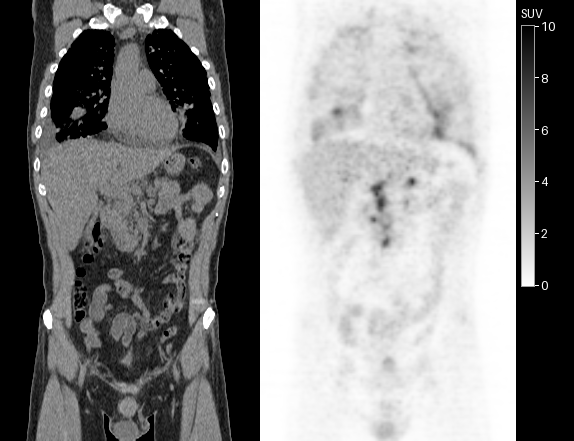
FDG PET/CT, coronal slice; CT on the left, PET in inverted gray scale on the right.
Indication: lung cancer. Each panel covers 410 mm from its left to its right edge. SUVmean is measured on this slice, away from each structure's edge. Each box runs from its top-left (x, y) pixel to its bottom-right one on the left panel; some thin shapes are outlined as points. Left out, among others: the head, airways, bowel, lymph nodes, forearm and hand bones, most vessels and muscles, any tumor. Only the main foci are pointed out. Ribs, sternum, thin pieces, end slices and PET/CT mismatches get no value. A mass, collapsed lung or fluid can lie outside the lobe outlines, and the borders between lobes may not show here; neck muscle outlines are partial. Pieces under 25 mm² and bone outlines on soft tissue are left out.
The plane lies in the middle of the trunk.
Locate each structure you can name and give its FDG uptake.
| Structure | Location | Uptake |
|---|---|---|
| gallbladder | (93, 203) to (100, 217) and (86, 221) to (92, 232) | - |
| liver | (41, 139) to (173, 250) | SUVmean 2.2 |
| right upper lobe | (58, 38) to (112, 83) | SUVmean 1.5, below the liver |
| pancreas | (111, 197) to (132, 230) and (154, 176) to (179, 198) and (134, 212) to (136, 217) | SUVmean 1.4 away from the foci, below the liver |
| stomach | (162, 152) to (185, 174) | SUVmean 2.0, similar to the liver |
| myocardium | outline (148, 94) (167, 101) (175, 114) (177, 130) (173, 140) (169, 142) (151, 142) (139, 134) (135, 111) (141, 114) (144, 127) (154, 137) (165, 139) (172, 132) (170, 114) (162, 104) (149, 102) (145, 97) | SUVmean 2.4, similar to the liver |
| right atrium | (106, 84) to (133, 136) | SUVmean 1.5, below the liver |
| left ventricle | (136, 98) to (171, 138) | SUVmean 2.0, similar to the liver |
| right ventricle | (128, 113) to (140, 138) | - |
| aorta | (115, 43) to (141, 98) | SUVmean 1.6, below the liver |
| left external iliac or femoral artery | (172, 364) to (178, 382) | - |
| right external iliac or femoral artery | (78, 362) to (85, 386) | - |
| portal and splenic vein | (98, 186) to (122, 196) and (150, 190) to (155, 194) | - |
| pulmonary artery | (139, 69) to (155, 91) | SUVmean 1.6, below the liver |
| left iliopsoas | (180, 319) to (199, 378) | SUVmean 0.5 |
| right iliopsoas | (54, 330) to (78, 380) | SUVmean 0.4 |
| left ilium | (203, 308) to (213, 327) | SUVmean 0.8 |
| right ilium | (43, 310) to (51, 327) | SUVmean 0.6 |
| left clavicle | (137, 4) to (151, 22) | SUVmean 1.3 |
| right clavicle | (103, 4) to (119, 23) | SUVmean 1.6 |
| right ribs | (89, 19) to (103, 27) and (73, 30) to (79, 37) and (59, 49) to (65, 55) and (50, 64) to (57, 72) and (45, 86) to (50, 95) and (41, 107) to (45, 117) and (35, 126) to (40, 136) and (34, 158) to (38, 168) and (38, 184) to (45, 192) | - |
| left ribs | (156, 17) to (167, 27) and (174, 28) to (181, 37) and (191, 47) to (198, 53) and (202, 62) to (208, 68) and (208, 77) to (214, 87) and (213, 103) to (218, 113) and (219, 126) to (223, 138) and (221, 158) to (227, 172) and (219, 186) to (223, 194) | - |
There is a focus of increased uptake at the edge of the pancreas (peak SUV 7.7 in this picture), at (110, 180) to (126, 211). A focus of increased uptake lies in the pancreas, at (110, 216) to (118, 222); peak SUV 6.5 in this picture. A focus of increased uptake lies in the chest, right of the midline, at (72, 109) to (81, 115); peak SUV 5.9 in this picture. A focus of increased uptake lies at the edge of the pancreas, at (122, 225) to (129, 230); peak SUV 4.8 in this picture. Focal uptake in the left lung field, at (144, 43) to (158, 53): peak SUV 4.0 in this picture. Focal uptake in the left lung field, at (154, 71) to (156, 74): peak SUV 3.2 in this picture.
There is also increased uptake at (122, 235) to (129, 247) and (146, 178) to (155, 185) (brightest of these: peak SUV 7.8 in this picture).